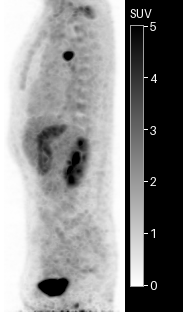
MIP of an FDG PET scan, lateral view, front of the body on the left, from the shoulders to the upper thighs; darker means more uptake.
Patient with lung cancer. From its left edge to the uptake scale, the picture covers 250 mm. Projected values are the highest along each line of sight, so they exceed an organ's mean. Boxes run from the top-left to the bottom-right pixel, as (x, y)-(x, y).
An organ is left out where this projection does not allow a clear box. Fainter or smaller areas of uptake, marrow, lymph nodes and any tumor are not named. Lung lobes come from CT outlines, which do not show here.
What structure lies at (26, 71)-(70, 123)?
Heart, SUV up to 2.4 here.
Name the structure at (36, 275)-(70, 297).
Bladder, peak above the display maximum of SUV 5.
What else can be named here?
Kidney region: (56, 136)-(91, 197); peak above the display maximum of SUV 5
Stomach with its contents: (34, 122)-(69, 186); SUV up to 4.5 here
There is a focus of increased uptake at the level of the chest (peak above the display maximum of SUV 5), at (62, 50)-(74, 61). There is a focus of increased uptake at the level of the lower neck or upper chest (SUV up to 3.6 here), at (83, 9)-(92, 18). A focus of increased uptake lies at the level of the lower neck, at (73, 6)-(83, 12); SUV up to 3.5 here.